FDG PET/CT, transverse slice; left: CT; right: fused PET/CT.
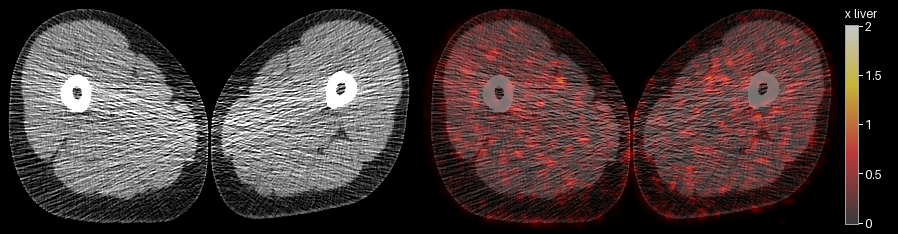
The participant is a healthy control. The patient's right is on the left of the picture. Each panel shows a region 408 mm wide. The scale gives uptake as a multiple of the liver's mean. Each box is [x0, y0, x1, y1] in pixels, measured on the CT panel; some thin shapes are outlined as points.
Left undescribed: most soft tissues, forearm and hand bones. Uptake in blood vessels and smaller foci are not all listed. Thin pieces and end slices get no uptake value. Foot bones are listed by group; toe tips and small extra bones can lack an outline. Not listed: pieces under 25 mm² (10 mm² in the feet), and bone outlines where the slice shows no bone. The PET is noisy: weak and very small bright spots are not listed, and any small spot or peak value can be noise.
Thighs.
[{"structure": "left femur", "location": "[325, 71, 357, 108]", "uptake": "mean uptake 0.1 times the liver's"}, {"structure": "right femur", "location": "[60, 75, 91, 112]", "uptake": "mean uptake 0.1 times the liver's"}]